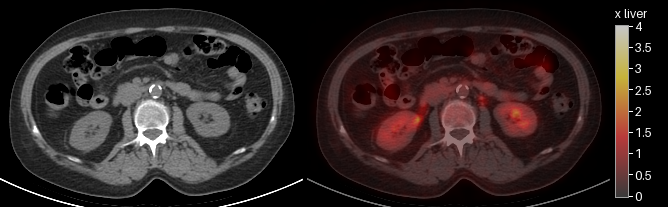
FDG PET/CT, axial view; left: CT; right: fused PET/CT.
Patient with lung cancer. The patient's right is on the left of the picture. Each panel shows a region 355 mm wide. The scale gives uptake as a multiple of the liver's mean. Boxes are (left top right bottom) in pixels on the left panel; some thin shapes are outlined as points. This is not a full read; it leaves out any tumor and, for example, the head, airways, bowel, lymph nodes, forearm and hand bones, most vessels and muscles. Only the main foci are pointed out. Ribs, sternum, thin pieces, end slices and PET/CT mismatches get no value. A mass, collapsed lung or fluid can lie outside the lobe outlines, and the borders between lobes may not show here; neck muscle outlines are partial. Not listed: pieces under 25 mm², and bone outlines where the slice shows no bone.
The slice passes through the abdomen.
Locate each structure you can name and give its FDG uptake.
Structures:
- Left kidney: (186 102 229 136); mean uptake 1.1 times the liver's
- Right kidney: (70 111 111 150); mean uptake 1.1 times the liver's
- Aorta: (149 84 161 96)
- Inferior vena cava: (121 92 139 105)
- Left deep back muscles: (158 143 213 179); mean uptake 0.2 times the liver's
- Right deep back muscles: (97 149 150 182); mean uptake 0.3 times the liver's
- Left psoas: (172 108 182 133)
- Right psoas: (122 113 132 137)
- Vertebra: (126 101 168 154); mean uptake 0.7 times the liver's
- Right ribs: (33 127 39 136) and (67 156 79 161)
- Left rib: (234 148 244 153)